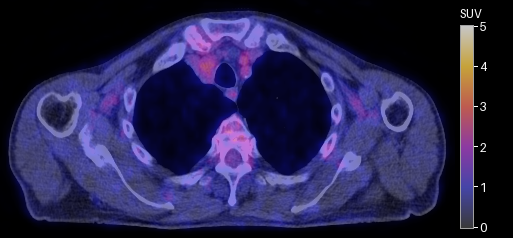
[18F]FDG PET/CT, transverse slice; PET fused with CT.
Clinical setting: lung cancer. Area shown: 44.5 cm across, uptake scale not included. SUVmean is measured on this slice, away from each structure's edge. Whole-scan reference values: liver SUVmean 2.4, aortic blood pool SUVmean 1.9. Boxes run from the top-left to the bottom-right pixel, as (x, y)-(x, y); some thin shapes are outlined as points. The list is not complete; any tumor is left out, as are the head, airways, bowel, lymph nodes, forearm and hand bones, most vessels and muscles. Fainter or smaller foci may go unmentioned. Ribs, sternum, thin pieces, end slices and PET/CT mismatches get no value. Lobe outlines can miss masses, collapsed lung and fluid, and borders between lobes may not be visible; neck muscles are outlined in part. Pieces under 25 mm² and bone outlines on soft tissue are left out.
The slice passes through the chest.
Left lower lobe at (261, 148)-(307, 172). Left upper lobe, (238, 53)-(329, 158), SUVmean about 0.4, well below the liver. The right upper lobe is at (134, 63)-(235, 172), SUVmean about 0.4, well below the liver. The left deep back muscles are at (239, 176)-(267, 199), SUVmean about 0.7. The right deep back muscles are at (198, 174)-(227, 202), SUVmean about 0.9. Left clavicle at (243, 22)-(264, 47). The right clavicle is at (181, 25)-(210, 50), SUVmean about 1.9. Left humerus, (380, 91)-(412, 131), SUVmean about 0.6. The right humerus is at (36, 91)-(81, 137), SUVmean about 0.4. The left scapula is at outline (349, 150) (359, 154) (358, 165) (353, 170) (341, 171) (314, 204) (297, 212) (293, 211) (294, 206) (309, 202) (330, 183). Right scapula outline (85, 125) (104, 145) (125, 181) (137, 193) (154, 203) (169, 202) (172, 207) (142, 201) (112, 167) (99, 167) (79, 140) (79, 133): SUVmean about 0.9. Sternum at (198, 19)-(250, 40). Vertebrae (parts of three levels) (216, 114)-(249, 139) and outline (222, 142) (247, 142) (246, 162) (250, 168) (238, 177) (233, 204) (228, 202) (230, 182) (216, 170) (216, 165) (221, 162) and (258, 176)-(264, 182) and (201, 177)-(209, 184): SUVmean about 1.6. The right ribs are at (153, 45)-(183, 72) and (124, 89)-(135, 112) and (124, 120)-(133, 138) and (208, 139)-(216, 155) and (133, 145)-(152, 164) and (174, 171)-(202, 183). Left ribs: (268, 36)-(300, 58) and (321, 74)-(334, 92) and (331, 105)-(340, 124) and (319, 134)-(335, 156) and (251, 139)-(258, 155) and (266, 175)-(306, 183).